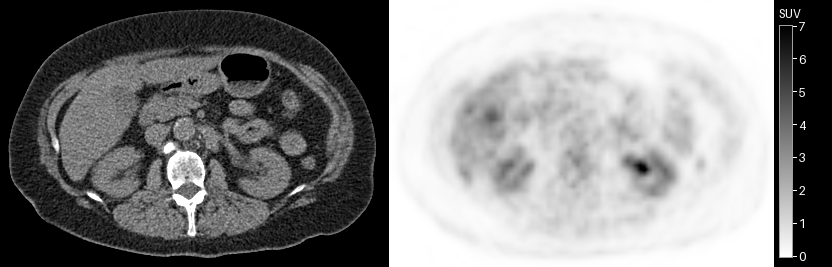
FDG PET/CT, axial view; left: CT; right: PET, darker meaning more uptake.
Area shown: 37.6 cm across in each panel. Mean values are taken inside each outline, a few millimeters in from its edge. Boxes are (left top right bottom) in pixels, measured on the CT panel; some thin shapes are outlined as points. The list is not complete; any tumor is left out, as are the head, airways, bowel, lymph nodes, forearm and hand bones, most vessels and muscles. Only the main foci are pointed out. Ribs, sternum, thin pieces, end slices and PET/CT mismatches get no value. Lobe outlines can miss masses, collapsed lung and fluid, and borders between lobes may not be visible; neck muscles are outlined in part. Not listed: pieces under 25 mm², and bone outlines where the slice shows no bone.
The slice passes through the abdomen.
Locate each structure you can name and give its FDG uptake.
On this slice:
Gallbladder: (111 87 138 114); SUVmean 1.6
Left kidney: (239 147 290 197); SUVmean 2.9
Right kidney: (93 146 138 196); SUVmean 2.6
Liver: outline 174,57 221,57 210,68 190,72 169,82 144,82 135,91 113,86 110,94 119,109 130,113 129,125 120,139 90,164 81,179 71,179 62,163 59,129 85,78 114,64 128,61 143,64; SUVmean 2.2
Pancreas: (150 93 192 120); SUVmean 1.9
Stomach: (171 53 270 96); SUVmean 0.6
Aorta: (173 118 195 140); SUVmean 1.9
Inferior vena cava: (145 124 169 143); SUVmean 1.4
Left deep back muscles: (197 200 261 236); SUVmean 0.9
Right deep back muscles: (117 207 186 237); SUVmean 1.0
Left psoas: (210 160 226 188); SUVmean 0.9
Right psoas: (147 163 161 192); SUVmean 0.8
Vertebra: (164 143 175 152) and (167 150 204 188) and outline 201,190 204,190 203,199 193,207 195,234 190,236 187,209 176,202 174,195 190,200; SUVmean 2.2
Right ribs: (53 140 58 149) and (87 192 101 200)
Left rib: (291 184 304 194)
Increased uptake in or close to the left kidney lies at (238 160 261 174); peak above SUV 7, the top of the scale.